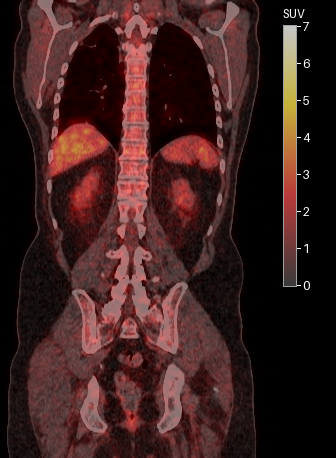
18F-FDG PET/CT, coronal view; fused image.
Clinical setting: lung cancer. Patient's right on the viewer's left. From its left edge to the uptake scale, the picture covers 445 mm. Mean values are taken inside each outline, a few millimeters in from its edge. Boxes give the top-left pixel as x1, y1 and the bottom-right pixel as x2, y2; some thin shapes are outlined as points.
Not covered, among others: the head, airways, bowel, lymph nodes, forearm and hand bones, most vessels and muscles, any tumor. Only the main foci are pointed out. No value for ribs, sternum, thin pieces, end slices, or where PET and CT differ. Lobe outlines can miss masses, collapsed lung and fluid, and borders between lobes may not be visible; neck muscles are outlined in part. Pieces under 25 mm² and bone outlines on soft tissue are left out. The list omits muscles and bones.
The plane lies in the back part of the trunk.
Left kidney x1=172 y1=176 x2=194 y2=207: mean SUV 2.2. The right kidney is at x1=75 y1=173 x2=97 y2=204. Liver x1=50 y1=124 x2=108 y2=174: mean SUV 2.9. Lower lobe of the left lung x1=149 y1=43 x2=216 y2=155: mean SUV 0.5. The lower lobe of the right lung is at x1=59 y1=47 x2=124 y2=149, mean SUV 0.5. Upper lobe of the left lung x1=156 y1=24 x2=201 y2=55: mean SUV 0.4. The spleen is at x1=160 y1=137 x2=218 y2=168, mean SUV 2.2.